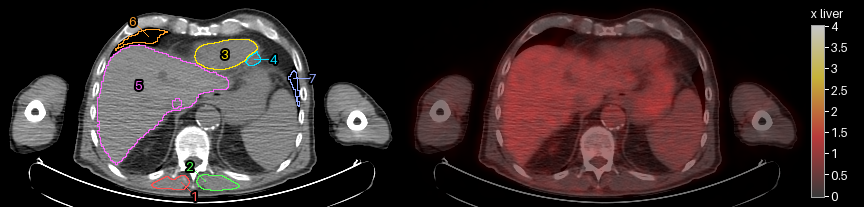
FDG PET/CT, transverse slice; CT on the left, PET fused with CT on the right.
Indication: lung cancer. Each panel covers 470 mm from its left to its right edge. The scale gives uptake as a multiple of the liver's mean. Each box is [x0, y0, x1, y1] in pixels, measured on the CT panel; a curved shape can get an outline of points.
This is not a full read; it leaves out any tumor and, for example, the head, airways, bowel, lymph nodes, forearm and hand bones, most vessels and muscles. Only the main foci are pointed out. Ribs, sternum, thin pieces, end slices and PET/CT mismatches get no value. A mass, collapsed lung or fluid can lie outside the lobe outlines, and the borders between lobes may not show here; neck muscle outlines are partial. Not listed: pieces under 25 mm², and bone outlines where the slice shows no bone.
Level of the lung bases and upper abdomen.
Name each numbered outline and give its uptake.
1: right deep back muscles, mean uptake 0.4 times the liver's
2: left deep back muscles, mean uptake 0.4 times the liver's
3: right ventricle, mean uptake 0.7 times the liver's
4: myocardium
5: liver, mean uptake on this slice 1.0 times the whole liver's mean
6: right middle lobe
7: left lower lobe
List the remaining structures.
Spleen: [242, 89, 295, 167]; mean uptake 0.7 times the liver's
Stomach: [217, 71, 271, 124]; mean uptake 1.0 times the liver's
Aorta: [196, 106, 219, 128]; mean uptake 0.8 times the liver's
Inferior vena cava: [173, 99, 180, 107]
Left humerus: [347, 111, 366, 130]; mean uptake 0.1 times the liver's
Right humerus: [24, 99, 45, 122]; mean uptake 0.2 times the liver's
Sternum: [190, 24, 214, 34]
Vertebra: [173, 127, 212, 179]; mean uptake 0.6 times the liver's
Right ribs: [117, 28, 129, 39] and [97, 60, 104, 74] and [93, 83, 98, 96] and [91, 106, 94, 118] and [91, 130, 96, 145] and [108, 164, 122, 177] and [148, 171, 163, 178]
Left ribs: [272, 34, 277, 39] and [293, 52, 301, 70] and [300, 88, 306, 100] and [299, 111, 303, 123] and [296, 134, 301, 145] and [278, 160, 290, 171] and [224, 171, 249, 179]